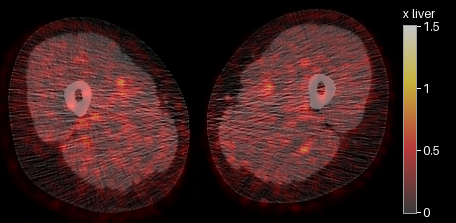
FDG PET/CT, axial view; PET fused with CT.
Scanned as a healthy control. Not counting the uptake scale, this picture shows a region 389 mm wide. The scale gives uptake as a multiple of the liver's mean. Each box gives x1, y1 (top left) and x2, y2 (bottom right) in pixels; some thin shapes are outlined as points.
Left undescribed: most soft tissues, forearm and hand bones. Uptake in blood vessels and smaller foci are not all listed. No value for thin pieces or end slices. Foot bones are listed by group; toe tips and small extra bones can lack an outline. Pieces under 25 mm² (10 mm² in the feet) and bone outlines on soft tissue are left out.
The slice passes through the thighs.
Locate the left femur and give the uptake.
At x1=308 y1=73 x2=335 y2=108; about 0.2 x liver.
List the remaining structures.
Right femur: x1=64 y1=80 x2=91 y2=116; about 0.3 x liver